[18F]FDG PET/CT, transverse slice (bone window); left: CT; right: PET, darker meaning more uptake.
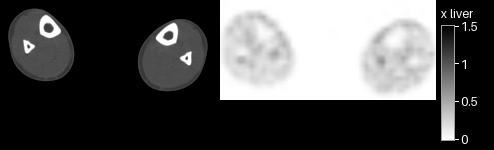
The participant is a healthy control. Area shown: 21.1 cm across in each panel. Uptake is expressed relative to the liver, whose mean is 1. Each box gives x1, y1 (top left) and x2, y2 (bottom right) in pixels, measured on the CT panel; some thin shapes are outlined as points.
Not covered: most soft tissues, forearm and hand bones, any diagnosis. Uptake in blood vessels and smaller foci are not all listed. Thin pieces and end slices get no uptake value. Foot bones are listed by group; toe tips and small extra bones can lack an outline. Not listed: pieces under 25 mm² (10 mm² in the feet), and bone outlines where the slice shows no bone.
The slice passes through the lower legs.
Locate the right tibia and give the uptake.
At x1=38 y1=14 x2=60 y2=38; mean uptake 0.2 times the liver's.
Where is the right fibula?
At x1=23 y1=39 x2=34 y2=53.
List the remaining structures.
Left fibula: x1=180 y1=51 x2=191 y2=65
Left tibia: x1=155 y1=22 x2=178 y2=46; mean uptake 0.2 times the liver's